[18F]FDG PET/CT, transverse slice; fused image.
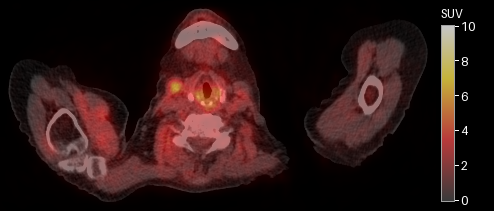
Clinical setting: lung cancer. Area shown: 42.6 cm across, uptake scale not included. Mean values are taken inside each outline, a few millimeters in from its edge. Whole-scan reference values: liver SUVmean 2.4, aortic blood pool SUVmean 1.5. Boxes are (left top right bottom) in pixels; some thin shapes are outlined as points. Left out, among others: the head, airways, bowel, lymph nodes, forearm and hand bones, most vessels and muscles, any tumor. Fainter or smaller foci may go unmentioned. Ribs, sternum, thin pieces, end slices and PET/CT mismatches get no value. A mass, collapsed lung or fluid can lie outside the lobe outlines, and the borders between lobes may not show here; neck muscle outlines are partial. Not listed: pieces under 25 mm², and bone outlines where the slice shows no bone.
Level of the lower cervical spine.
Left deep back muscles (part), (208 152 235 174), SUVmean 1.5. Right deep back muscles (part) (165 149 192 173): SUVmean 2.1. Right clavicle: (87 157 107 176). The left humerus is at (358 76 382 115), SUVmean 1.4. Right humerus (46 108 86 157): SUVmean 0.9. Right scapula (59 152 89 172): SUVmean 1.0. Cervical vertebrae (parts of three levels), (191 114 213 121) and (173 116 231 150) and (216 136 228 143) and (208 142 227 152), SUVmean 2.3.
There is a focus of increased uptake at the level of the lower neck, near the midline, in front of the spine (peak SUV 6.3 in this picture), at (168 80 223 112). There is a focus of increased uptake in the right arm or shoulder (peak SUV 3.8 in this picture), at (97 111 105 120).